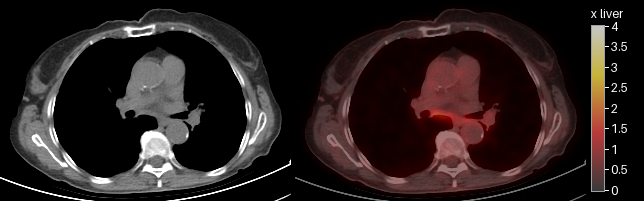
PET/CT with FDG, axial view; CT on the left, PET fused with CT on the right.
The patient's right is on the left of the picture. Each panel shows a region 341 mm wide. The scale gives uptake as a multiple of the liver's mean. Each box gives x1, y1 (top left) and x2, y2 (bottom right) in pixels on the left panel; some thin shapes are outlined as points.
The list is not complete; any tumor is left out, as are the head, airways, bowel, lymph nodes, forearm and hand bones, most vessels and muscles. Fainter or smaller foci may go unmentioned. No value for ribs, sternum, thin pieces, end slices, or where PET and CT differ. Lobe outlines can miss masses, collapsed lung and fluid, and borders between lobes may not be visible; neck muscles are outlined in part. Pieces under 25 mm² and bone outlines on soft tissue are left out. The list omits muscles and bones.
Chest.
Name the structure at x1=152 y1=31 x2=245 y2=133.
Left upper lobe, mean uptake 0.2 times the liver's.
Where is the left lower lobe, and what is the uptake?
At x1=173 y1=122 x2=243 y2=170; mean uptake 0.3 times the liver's.
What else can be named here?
Main pulmonary artery: x1=163 y1=57 x2=183 y2=86; mean uptake 0.7 times the liver's
Right lower lobe: x1=72 y1=117 x2=154 y2=176; mean uptake 0.3 times the liver's
Pulmonary artery: x1=121 y1=96 x2=151 y2=111 and x1=190 y1=115 x2=199 y2=125
Aorta: x1=132 y1=61 x2=161 y2=87 and x1=166 y1=120 x2=188 y2=144; mean uptake 0.7 times the liver's
Right upper lobe: x1=54 y1=36 x2=154 y2=157; mean uptake 0.2 times the liver's
A focus of increased uptake lies in the chest, near the midline, next to the right lower lobe and the pulmonary artery, at x1=136 y1=112 x2=157 y2=118; peak uptake 1.8 times the liver's mean.